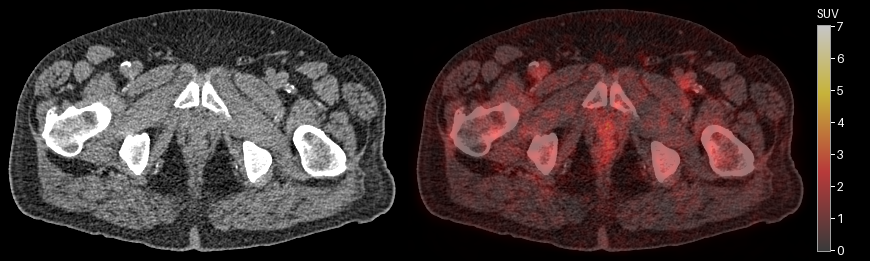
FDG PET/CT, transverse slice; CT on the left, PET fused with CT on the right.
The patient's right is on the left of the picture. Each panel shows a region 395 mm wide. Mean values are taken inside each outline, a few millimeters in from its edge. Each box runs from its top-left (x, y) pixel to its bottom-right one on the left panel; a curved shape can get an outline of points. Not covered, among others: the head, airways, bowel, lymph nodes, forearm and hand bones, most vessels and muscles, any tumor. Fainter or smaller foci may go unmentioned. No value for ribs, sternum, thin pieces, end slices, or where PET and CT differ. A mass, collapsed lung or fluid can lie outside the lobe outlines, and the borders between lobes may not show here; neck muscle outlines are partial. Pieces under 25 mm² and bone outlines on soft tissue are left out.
The slice passes through the pelvis.
The right femoral artery is at (122, 62) to (130, 72). Right femoral vein at (131, 62) to (141, 72). The left gluteus maximus is at (211, 179) to (359, 230), SUVmean 0.6. Right gluteus maximus (42, 164) to (175, 227): SUVmean 0.6. Left iliopsoas, (294, 100) to (318, 122), SUVmean 0.9. Right iliopsoas (86, 74) to (114, 95): SUVmean 0.9. Left ischium, (242, 140) to (271, 181), SUVmean 1.6. Left pubic bone, (202, 80) to (230, 121), SUVmean 1.8. Right ischium (120, 133) to (148, 175): SUVmean 1.5. Right pubic body (174, 82) to (198, 109): SUVmean 1.1. Left femur, (293, 125) to (345, 176), SUVmean 1.4. Right femur (42, 102) to (110, 156): SUVmean 1.1.